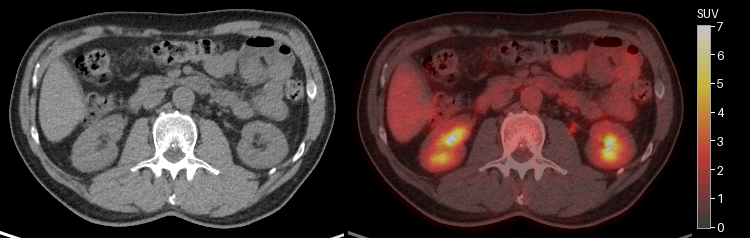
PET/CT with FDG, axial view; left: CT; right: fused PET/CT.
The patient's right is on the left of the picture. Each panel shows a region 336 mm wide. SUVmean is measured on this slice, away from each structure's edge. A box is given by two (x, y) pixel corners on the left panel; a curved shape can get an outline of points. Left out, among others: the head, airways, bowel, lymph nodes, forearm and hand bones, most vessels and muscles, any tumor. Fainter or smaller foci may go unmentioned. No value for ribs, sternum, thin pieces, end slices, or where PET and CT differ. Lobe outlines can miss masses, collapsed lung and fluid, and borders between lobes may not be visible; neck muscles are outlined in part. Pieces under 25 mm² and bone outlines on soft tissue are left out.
Abdominal level.
Anatomy and uptake:
Left kidney: (236, 121)-(288, 168); SUVmean 2.7
Right kidney: (72, 115)-(123, 171); SUVmean 3.1
Liver: (39, 59)-(84, 141); SUVmean 1.8
Pancreas: (139, 75)-(169, 91); SUVmean 1.2
Aorta: (173, 87)-(194, 108); SUVmean 1.6
Inferior vena cava: (144, 92)-(165, 108)
Left deep back muscles: (178, 172)-(252, 212); SUVmean 0.6
Right deep back muscles: (92, 171)-(168, 209); SUVmean 0.6
Left psoas: (198, 120)-(229, 163); SUVmean 0.6
Right psoas: (123, 120)-(148, 161); SUVmean 0.7
Vertebra: (132, 112)-(217, 177); SUVmean 1.7
Right rib: (32, 130)-(37, 141)
Left ribs: (308, 90)-(315, 97) and (294, 144)-(304, 160)
On PET there is increased uptake at (254, 135)-(269, 160), in or next to the left kidney (peak above SUV 7, the top of the scale). On PET there is increased uptake at (85, 154)-(98, 162) and (94, 128)-(116, 147), in or next to the right kidney (highest among them: peak above SUV 7, the top of the scale).